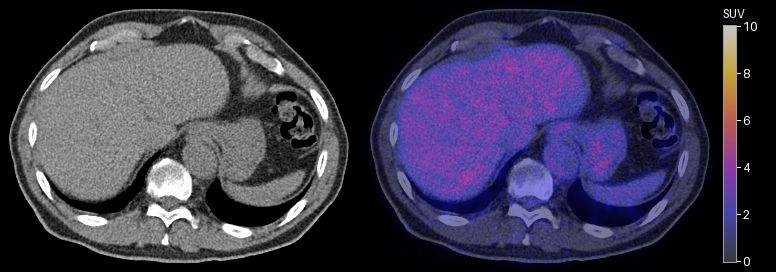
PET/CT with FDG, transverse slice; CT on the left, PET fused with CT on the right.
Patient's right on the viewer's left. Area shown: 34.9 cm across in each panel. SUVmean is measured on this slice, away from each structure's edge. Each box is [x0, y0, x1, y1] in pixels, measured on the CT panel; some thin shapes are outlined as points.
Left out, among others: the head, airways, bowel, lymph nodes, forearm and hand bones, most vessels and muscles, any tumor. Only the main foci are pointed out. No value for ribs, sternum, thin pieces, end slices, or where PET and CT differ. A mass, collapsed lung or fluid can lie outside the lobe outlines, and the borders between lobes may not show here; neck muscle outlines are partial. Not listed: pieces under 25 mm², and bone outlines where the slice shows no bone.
Lower chest and upper abdomen.
[{"structure": "liver", "location": "[38, 43, 227, 199]", "uptake": "SUVmean about 2.8"}, {"structure": "left lower lobe", "location": "outline 213,183 217,183 225,198 248,208 275,208 303,194 274,221 260,225 233,224 221,219 208,205 207,192", "uptake": "SUVmean about 0.9, well below the liver"}, {"structure": "right lower lobe", "location": "outline 150,160 140,188 120,210 106,213 82,210 67,200 81,205 98,205 115,200 135,184 139,172"}, {"structure": "spleen", "location": "[225, 171, 304, 205]", "uptake": "SUVmean about 2.1, below the liver"}, {"structure": "stomach", "location": "[208, 117, 266, 180]", "uptake": "SUVmean about 2.5, similar to the liver"}, {"structure": "aorta", "location": "[182, 141, 215, 177]", "uptake": "SUVmean about 2.1, below the liver"}, {"structure": "inferior vena cava", "location": "[148, 134, 164, 147]"}, {"structure": "left deep back muscles", "location": "[171, 222, 230, 248]", "uptake": "SUVmean about 0.8"}, {"structure": "right deep back muscles", "location": "[104, 215, 161, 242]", "uptake": "SUVmean about 0.9"}, {"structure": "vertebrae (parts of two levels)", "location": "[153, 160, 170, 168] and [148, 174, 190, 199] and [148, 208, 197, 227]"}, {"structure": "right ribs", "location": "[41, 69, 60, 88] and [30, 121, 35, 145] and [36, 171, 50, 197] and [78, 215, 106, 225]"}, {"structure": "left ribs", "location": "[310, 89, 326, 117] and [318, 151, 326, 176] and [281, 200, 306, 224] and [224, 225, 250, 237]"}]